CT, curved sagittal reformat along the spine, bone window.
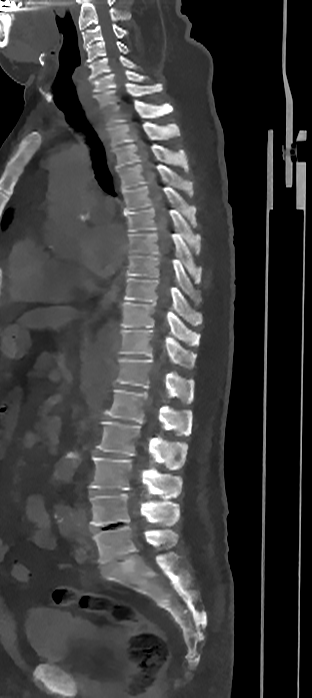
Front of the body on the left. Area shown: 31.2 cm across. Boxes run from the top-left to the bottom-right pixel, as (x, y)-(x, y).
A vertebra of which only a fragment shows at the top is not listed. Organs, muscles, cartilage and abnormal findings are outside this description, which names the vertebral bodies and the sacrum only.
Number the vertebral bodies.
[{"structure": "C2", "location": "(78, 2)-(98, 29) (with the dens)"}, {"structure": "C3", "location": "(83, 29)-(101, 43)"}, {"structure": "C4", "location": "(87, 42)-(105, 59)"}, {"structure": "C5", "location": "(91, 60)-(107, 73)"}, {"structure": "C6", "location": "(95, 76)-(113, 89)"}, {"structure": "C7", "location": "(98, 90)-(115, 104)"}, {"structure": "T1", "location": "(103, 107)-(123, 123)"}, {"structure": "T2", "location": "(109, 125)-(130, 143)"}, {"structure": "T3", "location": "(116, 144)-(135, 163)"}, {"structure": "T4", "location": "(119, 168)-(141, 186)"}, {"structure": "T5", "location": "(123, 186)-(148, 209)"}, {"structure": "T6", "location": "(128, 210)-(154, 231)"}, {"structure": "T7", "location": "(129, 234)-(157, 253)"}, {"structure": "T8", "location": "(128, 256)-(158, 277)"}, {"structure": "T9", "location": "(126, 278)-(155, 301)"}, {"structure": "T10", "location": "(122, 302)-(153, 327)"}, {"structure": "T11", "location": "(122, 330)-(151, 355)"}, {"structure": "T12", "location": "(119, 360)-(149, 385)"}, {"structure": "L1", "location": "(111, 392)-(144, 421)"}, {"structure": "L2", "location": "(100, 422)-(138, 455)"}, {"structure": "L3", "location": "(94, 458)-(132, 488)"}, {"structure": "L4", "location": "(92, 494)-(128, 525)"}, {"structure": "L5", "location": "(96, 527)-(135, 561)"}, {"structure": "sacrum and coccyx", "location": "(103, 554)-(207, 675)"}]